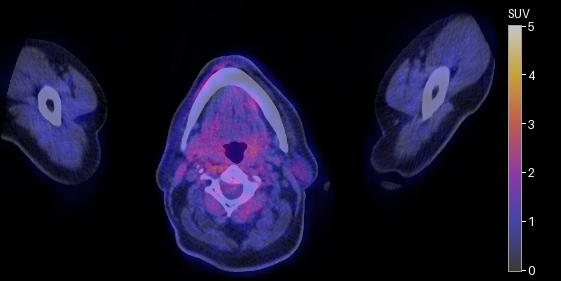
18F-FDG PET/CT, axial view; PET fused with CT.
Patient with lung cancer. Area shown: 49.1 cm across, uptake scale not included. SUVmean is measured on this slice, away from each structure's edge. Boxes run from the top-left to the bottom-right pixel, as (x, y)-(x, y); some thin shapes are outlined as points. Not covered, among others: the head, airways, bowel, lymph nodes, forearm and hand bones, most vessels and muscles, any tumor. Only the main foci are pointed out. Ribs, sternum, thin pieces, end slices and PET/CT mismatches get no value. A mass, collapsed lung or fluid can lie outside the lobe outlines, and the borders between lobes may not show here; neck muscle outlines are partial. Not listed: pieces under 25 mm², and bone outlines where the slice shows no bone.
Level of the upper cervical spine.
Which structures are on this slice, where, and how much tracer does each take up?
Left humerus (422, 65)-(449, 119): SUVmean 0.5. Right humerus, (38, 85)-(60, 125), SUVmean 0.5. Cervical vertebra, outline (231, 166) (247, 175) (249, 183) (254, 182) (254, 175) (260, 182) (253, 194) (228, 214) (223, 204) (206, 191) (212, 179) (201, 178) (201, 175) (205, 173) (217, 179) (223, 197) (233, 201) (243, 194) (244, 186) (220, 178) (221, 173), SUVmean 1.4.